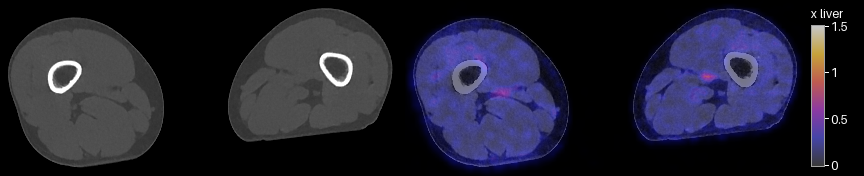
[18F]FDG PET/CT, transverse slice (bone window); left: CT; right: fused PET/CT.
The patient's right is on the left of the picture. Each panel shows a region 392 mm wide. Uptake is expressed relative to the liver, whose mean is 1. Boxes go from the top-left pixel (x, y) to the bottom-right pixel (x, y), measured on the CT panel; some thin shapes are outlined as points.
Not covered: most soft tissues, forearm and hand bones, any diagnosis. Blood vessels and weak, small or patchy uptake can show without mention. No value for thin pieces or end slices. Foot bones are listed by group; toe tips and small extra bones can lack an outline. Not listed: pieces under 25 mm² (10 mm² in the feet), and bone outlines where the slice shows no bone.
The slice passes through the thighs.
Left femur (318, 51) to (354, 87): about 0.1 x liver. Right femur (47, 58) to (82, 93): about 0.1 x liver.